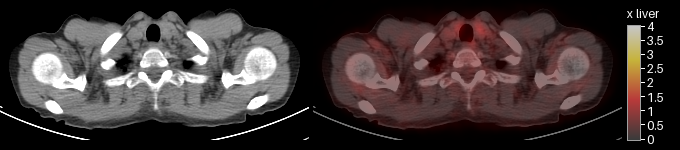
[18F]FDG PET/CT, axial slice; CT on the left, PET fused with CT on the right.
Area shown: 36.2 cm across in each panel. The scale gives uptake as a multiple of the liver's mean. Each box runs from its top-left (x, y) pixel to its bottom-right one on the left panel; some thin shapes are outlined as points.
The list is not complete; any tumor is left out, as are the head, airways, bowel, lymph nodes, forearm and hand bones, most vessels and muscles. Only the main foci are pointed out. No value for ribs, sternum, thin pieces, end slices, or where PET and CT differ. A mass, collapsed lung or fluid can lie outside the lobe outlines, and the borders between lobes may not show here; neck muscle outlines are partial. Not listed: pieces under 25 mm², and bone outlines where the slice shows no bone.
The slice passes through the thoracic inlet.
Left upper lobe: (184, 62) to (189, 66). Left thyroid lobe at (157, 22) to (169, 36). The right thyroid lobe is at (139, 22) to (150, 33). The left deep back muscles are at (160, 84) to (182, 105), mean uptake 0.4 times the liver's. Right deep back muscles (128, 84) to (150, 104): mean uptake 0.4 times the liver's. Left clavicle at (189, 33) to (208, 53). Right clavicle: (101, 33) to (119, 54). Left humerus (244, 47) to (276, 81): mean uptake 0.2 times the liver's. Right humerus (32, 53) to (63, 85): mean uptake 0.3 times the liver's. The left scapula is at (223, 70) to (254, 86) and (248, 95) to (268, 107). Right scapula (54, 73) to (85, 90) and (45, 101) to (61, 112): mean uptake 0.3 times the liver's. Vertebrae (parts of two levels), (140, 50) to (167, 67) and (161, 71) to (182, 86) and (127, 72) to (146, 87), mean uptake 0.6 times the liver's. Right ribs: (101, 59) to (114, 68) and (106, 70) to (135, 85). Left ribs at (165, 52) to (176, 57) and (191, 56) to (205, 64) and (179, 71) to (206, 82).